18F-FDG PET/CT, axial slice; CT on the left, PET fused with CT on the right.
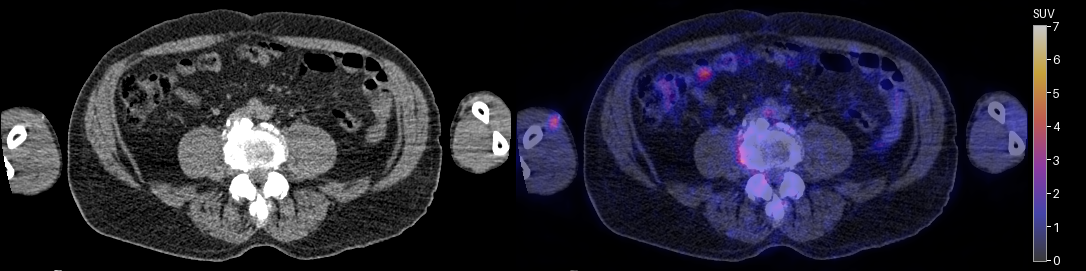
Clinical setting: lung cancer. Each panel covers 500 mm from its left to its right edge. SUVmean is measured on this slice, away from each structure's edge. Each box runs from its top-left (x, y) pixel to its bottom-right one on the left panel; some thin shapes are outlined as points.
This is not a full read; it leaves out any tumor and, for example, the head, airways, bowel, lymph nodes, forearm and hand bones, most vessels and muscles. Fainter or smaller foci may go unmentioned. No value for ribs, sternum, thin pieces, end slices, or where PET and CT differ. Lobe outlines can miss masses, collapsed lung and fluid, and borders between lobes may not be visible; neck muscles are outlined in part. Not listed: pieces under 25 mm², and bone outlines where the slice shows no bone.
Abdominal level.
Anatomy and uptake:
Left common iliac artery: (260, 107) to (271, 118)
Right common iliac artery: (248, 99) to (260, 111)
Left deep back muscles: (271, 193) to (327, 238); SUVmean about 0.6
Right deep back muscles: (189, 195) to (251, 240); SUVmean about 0.7
Left psoas: (289, 122) to (333, 174); SUVmean about 0.6
Right psoas: (180, 127) to (222, 177); SUVmean about 0.6
Vertebrae (parts of two levels): (224, 119) to (283, 171) and (261, 124) to (273, 129) and (269, 172) to (288, 195) and (229, 175) to (247, 195) and (264, 178) to (280, 195) and (237, 179) to (254, 198) and (249, 196) to (263, 215) and (263, 206) to (267, 215); SUVmean about 1.5